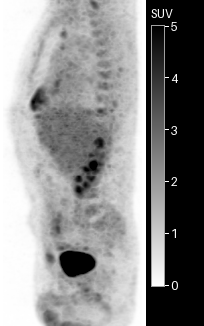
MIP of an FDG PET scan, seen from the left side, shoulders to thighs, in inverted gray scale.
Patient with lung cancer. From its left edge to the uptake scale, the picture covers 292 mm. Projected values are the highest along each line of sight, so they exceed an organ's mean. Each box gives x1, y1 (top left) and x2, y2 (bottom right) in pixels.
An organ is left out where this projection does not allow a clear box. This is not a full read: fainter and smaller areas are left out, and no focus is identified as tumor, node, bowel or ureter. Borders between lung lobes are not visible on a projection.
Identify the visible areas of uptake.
From top to bottom:
Heart: x1=28 y1=65 x2=87 y2=113; peak over SUV 5, where the scale ends
Liver: x1=29 y1=101 x2=112 y2=189; projected value about SUV 2.7
Urinary bladder: x1=55 y1=248 x2=96 y2=278; peak over SUV 5, where the scale ends
Kidney region: x1=67 y1=125 x2=109 y2=201; peak over SUV 5, where the scale ends